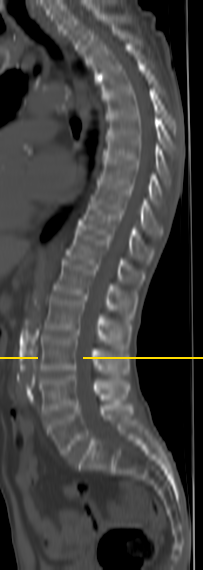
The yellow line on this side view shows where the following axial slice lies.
Level: L3.
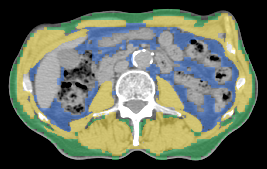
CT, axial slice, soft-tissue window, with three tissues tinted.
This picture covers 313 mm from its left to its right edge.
Cross-sectional areas at the third lumbar vertebra:
Yellow: skeletal muscle, 131 cm²
Blue: visceral fat, 68 cm²
Green: subcutaneous fat, 57 cm²